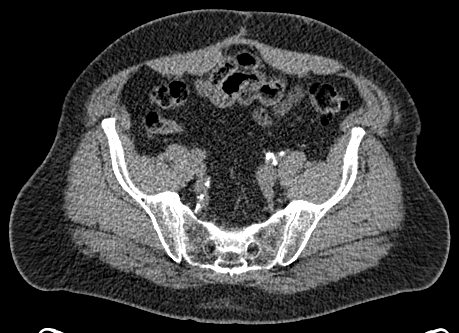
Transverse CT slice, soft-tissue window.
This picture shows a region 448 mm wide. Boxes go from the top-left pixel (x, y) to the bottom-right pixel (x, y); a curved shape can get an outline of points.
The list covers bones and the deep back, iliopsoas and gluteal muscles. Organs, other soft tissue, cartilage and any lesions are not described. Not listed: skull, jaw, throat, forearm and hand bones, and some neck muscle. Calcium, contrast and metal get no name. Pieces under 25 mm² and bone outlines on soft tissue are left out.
The slice passes through the pelvis.
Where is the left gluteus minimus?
Outline (364, 140) (369, 141) (369, 154) (364, 164) (360, 191) (346, 203) (341, 203) (355, 183) (359, 144).
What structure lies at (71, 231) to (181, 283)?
Right gluteus maximus.
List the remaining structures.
Left iliopsoas: (278, 131) to (350, 200)
Left gluteus medius: (308, 147) to (400, 250)
Right deep back muscles: (193, 267) to (223, 279)
Right iliopsoas: (122, 138) to (192, 191)
Right gluteus minimus: outline (97, 135) (106, 141) (113, 176) (132, 200) (117, 196) (105, 183) (99, 168) (101, 158) (97, 150)
Left gluteus maximus: (279, 240) to (387, 290)
Left ilium: outline (353, 127) (361, 127) (364, 132) (357, 147) (354, 182) (347, 193) (321, 215) (297, 257) (282, 265) (279, 263) (279, 247) (293, 220) (291, 203) (296, 200) (317, 203) (336, 190) (350, 153)
Left deep back muscles: (250, 272) to (264, 282)
Right ilium: outline (105, 118) (113, 118) (113, 128) (120, 140) (130, 177) (150, 194) (172, 192) (175, 195) (173, 210) (183, 237) (180, 260) (174, 260) (167, 253) (148, 212) (117, 180) (110, 144) (102, 128)
Right gluteus medius: (65, 143) to (153, 242)
Sacrum: (174, 200) to (293, 274)